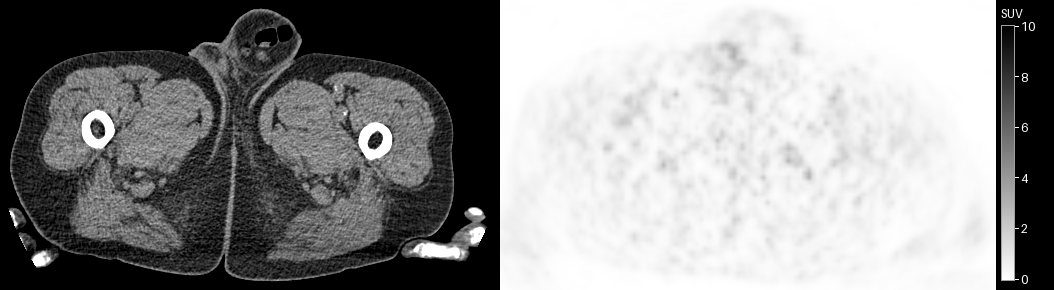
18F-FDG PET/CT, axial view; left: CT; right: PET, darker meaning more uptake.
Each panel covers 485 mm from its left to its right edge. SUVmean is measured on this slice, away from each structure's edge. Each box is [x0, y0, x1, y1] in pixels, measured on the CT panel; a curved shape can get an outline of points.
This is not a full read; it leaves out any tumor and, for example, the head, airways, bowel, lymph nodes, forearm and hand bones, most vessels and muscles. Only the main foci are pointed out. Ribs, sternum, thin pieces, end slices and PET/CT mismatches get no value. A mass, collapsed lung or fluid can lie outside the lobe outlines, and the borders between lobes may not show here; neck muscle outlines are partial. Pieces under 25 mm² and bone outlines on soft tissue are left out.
Upper thighs.
Left gluteus maximus [290, 185, 382, 255]: SUVmean about 0.5. Right gluteus maximus [81, 177, 166, 244]: SUVmean about 0.5. Left femur, [358, 122, 391, 159], SUVmean about 0.8. The right femur is at [81, 110, 114, 148], SUVmean about 0.5.